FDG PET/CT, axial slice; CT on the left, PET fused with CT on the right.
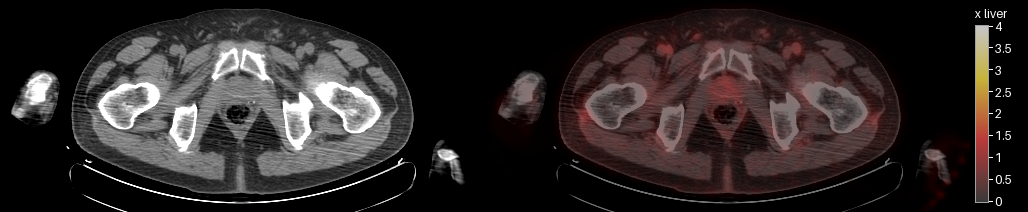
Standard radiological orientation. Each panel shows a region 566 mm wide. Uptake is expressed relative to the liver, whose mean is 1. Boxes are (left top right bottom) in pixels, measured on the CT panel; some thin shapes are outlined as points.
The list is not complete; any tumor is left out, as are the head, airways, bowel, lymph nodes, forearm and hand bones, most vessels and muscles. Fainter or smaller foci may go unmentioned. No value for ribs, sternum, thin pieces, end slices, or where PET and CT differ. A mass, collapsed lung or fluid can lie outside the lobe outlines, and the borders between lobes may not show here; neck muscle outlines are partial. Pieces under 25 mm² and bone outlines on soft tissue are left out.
The slice passes through the pelvis.
Left femoral artery: (305 44 313 53). Right femoral artery at (170 45 178 54). The left femoral vein is at (296 47 303 56). Right femoral vein at (179 48 183 52). The left gluteus maximus is at (259 131 382 175), mean uptake 0.2 times the liver's. Right gluteus maximus, outline 101,126 160,142 182,153 219,158 222,162 221,175 216,178 199,176 133,157 106,144 98,134, mean uptake 0.3 times the liver's. Left iliopsoas, (316 53 345 78), mean uptake 0.2 times the liver's. Right iliopsoas (140 54 167 77): mean uptake 0.3 times the liver's. The left ischium is at (283 98 311 149), mean uptake 0.2 times the liver's. The left pubic bone is at (240 49 269 81), mean uptake 0.3 times the liver's. Right ischium (170 105 196 152): mean uptake 0.2 times the liver's. The right pubic bone is at (212 48 238 79), mean uptake 0.3 times the liver's. Left femur (315 81 380 132): mean uptake 0.1 times the liver's. Right femur (98 82 160 129): mean uptake 0.1 times the liver's.